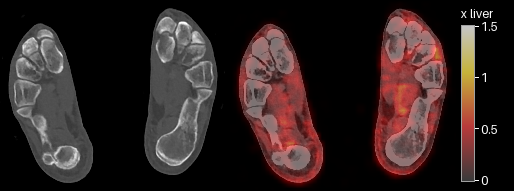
PET/CT with FDG, axial slice (bone window); CT on the left, PET fused with CT on the right.
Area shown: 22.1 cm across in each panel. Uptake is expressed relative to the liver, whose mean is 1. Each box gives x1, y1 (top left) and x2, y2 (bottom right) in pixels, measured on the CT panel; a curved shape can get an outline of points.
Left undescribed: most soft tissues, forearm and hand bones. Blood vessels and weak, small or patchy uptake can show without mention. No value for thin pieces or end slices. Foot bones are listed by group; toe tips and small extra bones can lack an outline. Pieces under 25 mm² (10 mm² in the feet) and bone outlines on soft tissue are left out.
Ankle or foot level.
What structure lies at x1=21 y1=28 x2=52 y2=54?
Right metatarsal bones.
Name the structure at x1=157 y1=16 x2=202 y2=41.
Left metatarsal bones, mean uptake 0.2 times the liver's.
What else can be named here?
Left tarsal bones: x1=156 y1=33 x2=213 y2=166; mean uptake 0.1 times the liver's
Right tarsal bones: outline 37,36 52,36 53,43 63,55 63,69 59,72 42,70 36,78 41,90 33,104 33,117 43,114 54,145 70,144 78,148 79,160 72,169 60,169 44,160 37,125 17,112 14,101 17,58 36,49; mean uptake 0.1 times the liver's